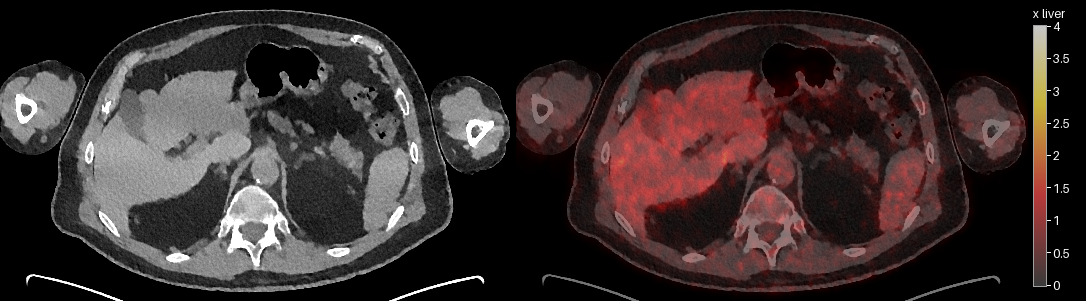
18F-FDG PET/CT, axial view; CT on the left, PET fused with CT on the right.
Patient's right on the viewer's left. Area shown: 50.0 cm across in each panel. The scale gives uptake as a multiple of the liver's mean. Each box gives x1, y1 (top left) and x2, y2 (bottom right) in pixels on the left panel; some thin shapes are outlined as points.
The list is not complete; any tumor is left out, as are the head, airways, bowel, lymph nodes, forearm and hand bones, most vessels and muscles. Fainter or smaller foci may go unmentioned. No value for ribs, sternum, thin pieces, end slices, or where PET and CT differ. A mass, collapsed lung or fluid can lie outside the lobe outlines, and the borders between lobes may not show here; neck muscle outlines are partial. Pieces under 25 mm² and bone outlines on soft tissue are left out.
Abdomen.
[{"structure": "left adrenal gland", "location": "x1=298 y1=153 x2=311 y2=162"}, {"structure": "right adrenal gland", "location": "x1=216 y1=162 x2=229 y2=176"}, {"structure": "gallbladder", "location": "x1=118 y1=90 x2=143 y2=139", "uptake": "mean uptake 0.8 times the liver's"}, {"structure": "liver", "location": "x1=95 y1=70 x2=251 y2=231", "uptake": "mean uptake on this slice 1.0 times the whole liver's mean"}, {"structure": "pancreas", "location": "x1=330 y1=136 x2=363 y2=175 and x1=264 y1=110 x2=292 y2=132", "uptake": "mean uptake 0.3 times the liver's"}, {"structure": "spleen", "location": "x1=364 y1=148 x2=409 y2=228", "uptake": "mean uptake 0.7 times the liver's"}, {"structure": "stomach", "location": "x1=235 y1=40 x2=326 y2=106", "uptake": "mean uptake 0.2 times the liver's"}, {"structure": "aorta", "location": "x1=250 y1=154 x2=278 y2=182", "uptake": "mean uptake 0.7 times the liver's"}, {"structure": "inferior vena cava", "location": "x1=212 y1=150 x2=238 y2=162"}, {"structure": "portal and splenic vein", "location": "x1=187 y1=137 x2=208 y2=153 and x1=313 y1=145 x2=323 y2=155"}, {"structure": "left deep back muscles", "location": "x1=263 y1=243 x2=325 y2=271", "uptake": "mean uptake 0.4 times the liver's"}, {"structure": "right deep back muscles", "location": "x1=189 y1=246 x2=248 y2=274", "uptake": "mean uptake 0.4 times the liver's"}, {"structure": "left humerus", "location": "x1=467 y1=119 x2=493 y2=145", "uptake": "mean uptake 0.2 times the liver's"}, {"structure": "right humerus", "location": "x1=15 y1=94 x2=37 y2=122", "uptake": "mean uptake 0.3 times the liver's"}, {"structure": "vertebrae (parts of two levels)", "location": "x1=226 y1=186 x2=280 y2=253 and outline 239,240 252,245 259,240 262,242 272,240 272,244 265,245 261,249 258,257 260,265 253,267 247,249 235,247 235,243", "uptake": "mean uptake 0.6 times the liver's"}, {"structure": "right ribs", "location": "x1=103 y1=105 x2=108 y2=113 and x1=86 y1=141 x2=93 y2=162 and x1=98 y1=211 x2=117 y2=234 and x1=220 y1=220 x2=229 y2=235 and x1=166 y1=254 x2=189 y2=262"}, {"structure": "left ribs", "location": "x1=395 y1=89 x2=408 y2=114 and x1=411 y1=143 x2=417 y2=162 and x1=388 y1=206 x2=404 y2=228 and x1=277 y1=219 x2=288 y2=232 and x1=327 y1=248 x2=348 y2=256"}]